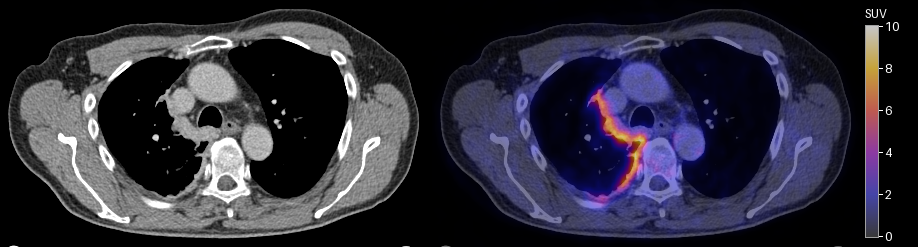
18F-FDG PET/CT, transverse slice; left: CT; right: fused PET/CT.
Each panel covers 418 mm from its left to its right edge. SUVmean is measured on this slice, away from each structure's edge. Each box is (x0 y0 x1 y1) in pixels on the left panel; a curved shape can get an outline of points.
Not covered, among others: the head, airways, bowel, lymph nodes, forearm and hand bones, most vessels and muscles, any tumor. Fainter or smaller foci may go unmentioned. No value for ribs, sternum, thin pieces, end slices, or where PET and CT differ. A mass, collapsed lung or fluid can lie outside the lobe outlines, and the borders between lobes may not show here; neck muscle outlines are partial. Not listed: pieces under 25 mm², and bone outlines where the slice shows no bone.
The slice passes through the chest.
[{"structure": "left lower lobe", "location": "(250 149 326 197)", "uptake": "SUVmean 0.5"}, {"structure": "left upper lobe", "location": "(230 40 346 162)", "uptake": "SUVmean 0.4"}, {"structure": "right upper lobe", "location": "(99 58 194 194)", "uptake": "SUVmean 0.6"}, {"structure": "aorta", "location": "(188 63 236 102) and (242 124 272 160)", "uptake": "SUVmean 1.7"}, {"structure": "left deep back muscles", "location": "(234 198 263 219)", "uptake": "SUVmean 1.0"}, {"structure": "right deep back muscles", "location": "(188 197 223 219)", "uptake": "SUVmean 1.2"}, {"structure": "left scapula", "location": "outline 374,137 379,138 379,143 365,155 360,175 343,195 316,217 316,212 332,203 356,176 361,167 363,146"}, {"structure": "right scapula", "location": "outline 59,134 75,138 75,164 80,176 107,207 117,215 127,217 128,221 99,214 100,204 75,173 72,149 58,138"}, {"structure": "sternum", "location": "(187 36 231 52)"}, {"structure": "vertebrae (parts of two levels)", "location": "(214 138 236 147) and (200 146 250 202) and (227 209 232 216)", "uptake": "SUVmean 2.5"}, {"structure": "right ribs", "location": "(108 61 130 80) and (85 95 95 111) and (88 120 98 139) and (100 146 113 170) and (205 166 208 177) and (147 200 170 208)"}, {"structure": "left ribs", "location": "(284 37 309 48) and (331 51 346 63) and (345 74 355 97) and (337 121 350 159) and (245 168 249 178)"}]
Increased uptake in the chest, right of the midline, next to the right upper lobe and the spine covers (157 88 216 192) (peak SUV 9.2 in this picture). A focus of increased uptake lies in the chest, right of the midline, next to the right upper lobe and a right rib, at (161 194 176 204); peak SUV 4.4 in this picture.